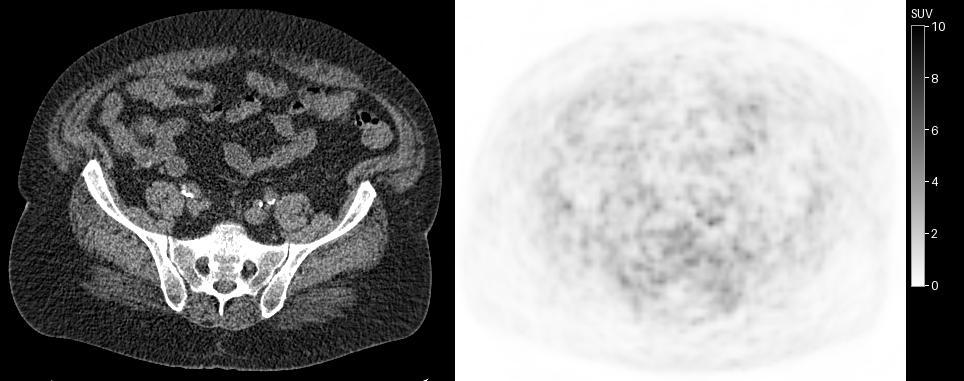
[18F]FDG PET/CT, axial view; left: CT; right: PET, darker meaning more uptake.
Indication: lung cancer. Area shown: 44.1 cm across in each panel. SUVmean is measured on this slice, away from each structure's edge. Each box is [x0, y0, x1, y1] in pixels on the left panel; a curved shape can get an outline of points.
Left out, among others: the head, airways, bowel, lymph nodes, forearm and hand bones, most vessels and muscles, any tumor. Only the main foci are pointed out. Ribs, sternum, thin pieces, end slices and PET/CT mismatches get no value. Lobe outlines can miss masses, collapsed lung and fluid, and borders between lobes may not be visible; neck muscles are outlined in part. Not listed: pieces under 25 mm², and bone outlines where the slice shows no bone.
Pelvis.
Left iliac artery: [264, 192, 277, 203]. Right iliac artery: [181, 183, 199, 197]. The left iliac vein is at [246, 207, 268, 223], SUVmean about 2.6. Right iliac vein: [186, 200, 200, 214]. Left deep back muscles, [227, 298, 256, 326], SUVmean about 1.1. The right deep back muscles are at [187, 295, 216, 323], SUVmean about 1.3. The left gluteus maximus is at [283, 287, 353, 323], SUVmean about 0.8. Right gluteus maximus [86, 267, 159, 311]: SUVmean about 0.7. Left gluteus medius [294, 207, 385, 288]: SUVmean about 1.2. Right gluteus medius, [69, 200, 157, 280], SUVmean about 1.3. The left iliopsoas is at [274, 189, 354, 242], SUVmean about 1.5. Right iliopsoas [110, 183, 182, 232]: SUVmean about 1.7. Left ilium outline 361,181 368,181 374,190 368,211 356,225 321,243 300,261 286,286 282,306 271,316 264,317 261,297 286,263 289,246 310,243 336,229 351,211: SUVmean about 2.2. The right ilium is at outline 90,160 99,161 106,188 126,219 150,232 165,235 166,257 185,289 185,300 179,311 166,302 160,273 147,244 136,232 107,214 90,194 83,175, SUVmean about 2.2. Sacrum [169, 224, 286, 311]: SUVmean about 2.6.